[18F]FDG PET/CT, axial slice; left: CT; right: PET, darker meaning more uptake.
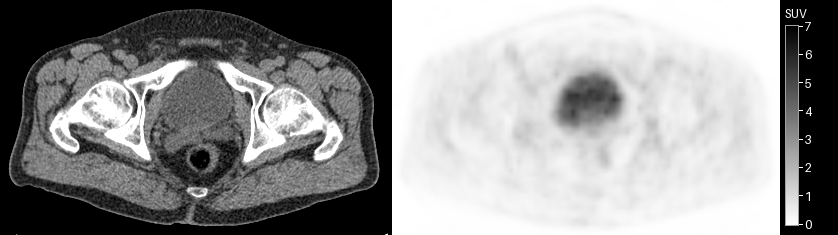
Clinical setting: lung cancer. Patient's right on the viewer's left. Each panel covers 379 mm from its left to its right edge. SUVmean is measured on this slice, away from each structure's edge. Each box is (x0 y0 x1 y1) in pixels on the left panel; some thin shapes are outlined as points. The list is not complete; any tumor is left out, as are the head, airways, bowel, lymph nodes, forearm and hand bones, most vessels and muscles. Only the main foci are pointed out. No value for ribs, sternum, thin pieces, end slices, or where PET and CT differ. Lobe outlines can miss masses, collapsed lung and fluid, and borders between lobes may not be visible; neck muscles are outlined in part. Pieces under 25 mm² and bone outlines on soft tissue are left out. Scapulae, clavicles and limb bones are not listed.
The slice passes through the pelvis.
Structures:
Left iliac or femoral artery: (275 57 285 65)
Right iliac or femoral artery: (113 49 123 59)
Left iliac or femoral vein: (260 58 274 71)
Right iliac or femoral vein: (124 55 137 66)
Left gluteus maximus: (221 151 361 209); SUVmean 0.5
Right gluteus maximus: (25 147 174 209); SUVmean 0.5
Right gluteus medius: (38 106 45 125)
Left iliopsoas: (283 60 320 92); SUVmean 0.9
Right iliopsoas: (83 52 111 76); SUVmean 0.7
Left hip bone: outline 217,61 231,64 243,74 273,86 263,97 257,114 261,121 265,120 282,135 283,142 261,151 248,162 243,162 243,158 250,139 252,100 224,79 214,66; SUVmean 1.2
Right hip bone: outline 178,60 191,61 193,65 180,71 168,85 150,91 143,103 143,140 148,159 107,137 104,134 109,129 137,114 137,98 124,80 142,77; SUVmean 1.2
Coccyx or lowest sacrum: (189 188 206 196)
There is also increased uptake at (170 78 227 121) (peak SUV 5.7 in this picture).